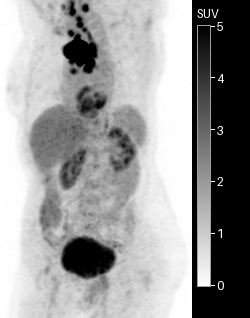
FDG PET of the trunk, maximum intensity projection, left anterior oblique view, rotated 45°, from the shoulders to the upper thighs; darker means more uptake.
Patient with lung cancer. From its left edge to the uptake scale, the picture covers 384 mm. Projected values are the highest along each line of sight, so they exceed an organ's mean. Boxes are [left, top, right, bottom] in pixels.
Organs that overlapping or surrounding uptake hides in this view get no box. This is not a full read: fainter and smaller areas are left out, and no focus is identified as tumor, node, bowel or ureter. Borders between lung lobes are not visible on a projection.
Heart [54, 69, 109, 120]: peak above the display maximum of SUV 5. Liver, [26, 105, 96, 179], around SUV 2.5 as projected. Spleen [112, 106, 147, 150]: around SUV 2.0 as projected. Left kidney [104, 127, 140, 179]: SUV up to 4.6 here. Right kidney [55, 143, 90, 194]: SUV up to 4.5 here. Bladder [59, 236, 117, 279]: peak above the display maximum of SUV 5.
Increased uptake in the chest, right of the midline covers [61, 21, 98, 74] (peak above the display maximum of SUV 5). Focal uptake in the chest, right of the midline, at [66, 0, 84, 21]: peak above the display maximum of SUV 5. Focal uptake in the lower neck, left of the midline, at [81, 2, 89, 12]: peak above the display maximum of SUV 5.